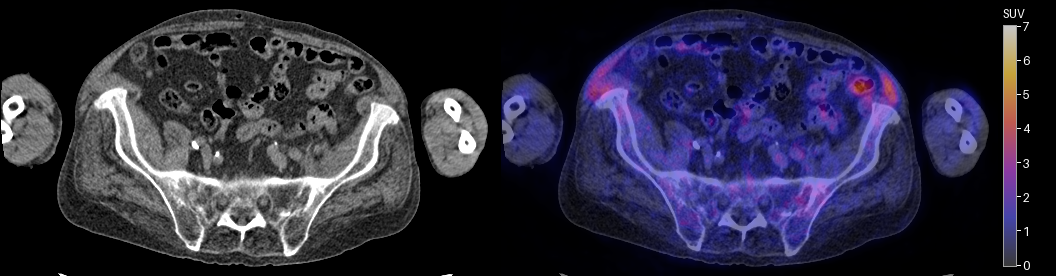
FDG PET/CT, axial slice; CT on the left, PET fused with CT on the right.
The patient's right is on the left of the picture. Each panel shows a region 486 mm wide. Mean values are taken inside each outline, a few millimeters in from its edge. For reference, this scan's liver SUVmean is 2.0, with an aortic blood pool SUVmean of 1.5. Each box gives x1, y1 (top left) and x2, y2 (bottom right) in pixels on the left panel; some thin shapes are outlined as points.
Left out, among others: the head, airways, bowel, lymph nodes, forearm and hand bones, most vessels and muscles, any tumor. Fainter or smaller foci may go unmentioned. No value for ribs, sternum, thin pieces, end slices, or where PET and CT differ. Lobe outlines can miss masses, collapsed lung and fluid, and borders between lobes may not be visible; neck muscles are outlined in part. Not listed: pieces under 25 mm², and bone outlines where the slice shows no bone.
The slice passes through the pelvis.
Structures:
- Left iliac artery: x1=289 y1=148 x2=302 y2=159
- Right iliac artery: x1=192 y1=137 x2=203 y2=147
- Left iliac vein: x1=274 y1=151 x2=287 y2=167
- Right iliac vein: x1=200 y1=144 x2=211 y2=158
- Left deep back muscles: x1=248 y1=231 x2=276 y2=255; SUVmean 0.7
- Right deep back muscles: x1=206 y1=228 x2=236 y2=252; SUVmean 0.8
- Left gluteus maximus: x1=315 y1=216 x2=354 y2=243; SUVmean 0.5
- Right gluteus maximus: x1=114 y1=208 x2=174 y2=243; SUVmean 0.5
- Left gluteus medius: outline 397,145 407,150 408,172 404,192 396,201 354,207 330,223 317,224 321,208 332,197 376,179 388,167; SUVmean 0.8
- Right gluteus medius: x1=80 y1=145 x2=163 y2=212; SUVmean 0.7
- Left gluteus minimus: outline 386,130 390,133 390,146 379,169 359,183 343,186 348,180 365,173 375,163 378,140
- Right gluteus minimus: outline 101,114 110,119 116,149 140,178 121,170 107,158 98,130; SUVmean 0.7
- Left iliopsoas: x1=303 y1=113 x2=368 y2=175; SUVmean 1.2
- Right iliopsoas: x1=131 y1=107 x2=190 y2=169; SUVmean 1.2
- Left ilium: outline 374,102 393,108 397,116 396,123 388,123 380,130 374,163 365,172 334,188 314,214 307,238 296,252 284,255 281,227 289,214 308,203 312,188 306,177 333,176 354,158; SUVmean 1.6
- Right ilium: outline 111,88 126,91 125,104 133,122 137,146 143,155 161,170 187,173 180,179 180,184 185,191 185,200 203,227 199,249 189,249 181,240 175,232 174,217 160,191 117,149 114,114 95,106 95,100; SUVmean 1.5
- Sacrum: x1=181 y1=174 x2=311 y2=240; SUVmean 1.5
There is increased uptake outside the named organs at x1=355 y1=84 x2=363 y2=90 (peak SUV 4.5 in this picture).